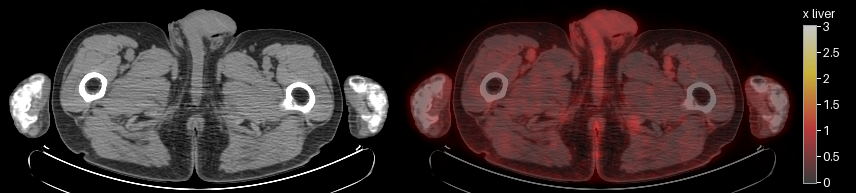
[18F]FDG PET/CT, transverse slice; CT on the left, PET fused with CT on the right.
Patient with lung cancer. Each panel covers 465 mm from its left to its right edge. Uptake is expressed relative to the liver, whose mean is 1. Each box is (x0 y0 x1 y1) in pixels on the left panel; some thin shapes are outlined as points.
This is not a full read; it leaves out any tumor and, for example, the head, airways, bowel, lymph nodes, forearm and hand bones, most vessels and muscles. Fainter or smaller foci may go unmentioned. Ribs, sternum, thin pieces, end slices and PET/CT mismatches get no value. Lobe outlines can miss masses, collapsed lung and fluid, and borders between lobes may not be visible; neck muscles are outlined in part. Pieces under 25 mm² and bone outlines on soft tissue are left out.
Upper thighs.
[{"structure": "left gluteus maximus", "location": "(222 119 304 170)", "uptake": "mean uptake 0.4 times the liver's"}, {"structure": "right gluteus maximus", "location": "(83 112 167 164)", "uptake": "mean uptake 0.4 times the liver's"}, {"structure": "left femur", "location": "(281 82 314 112)", "uptake": "mean uptake 0.2 times the liver's"}, {"structure": "right femur", "location": "(79 72 106 101)", "uptake": "mean uptake 0.2 times the liver's"}]